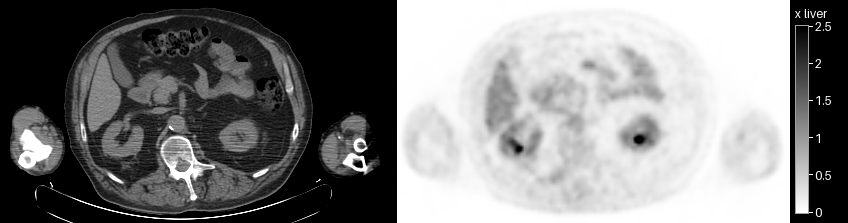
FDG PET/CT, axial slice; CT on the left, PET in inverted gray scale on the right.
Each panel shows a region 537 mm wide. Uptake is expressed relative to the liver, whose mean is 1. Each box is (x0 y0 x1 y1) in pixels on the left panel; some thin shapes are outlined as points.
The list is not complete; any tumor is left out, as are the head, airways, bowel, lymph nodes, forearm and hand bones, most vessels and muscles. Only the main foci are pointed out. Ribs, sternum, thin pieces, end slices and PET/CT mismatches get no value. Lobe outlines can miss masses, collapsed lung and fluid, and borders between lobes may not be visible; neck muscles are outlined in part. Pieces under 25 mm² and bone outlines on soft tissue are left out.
Abdominal level.
[{"structure": "gallbladder", "location": "(108 45 132 87)", "uptake": "mean uptake 0.4 times the liver's"}, {"structure": "left kidney", "location": "(219 119 257 151)", "uptake": "mean uptake 1.1 times the liver's"}, {"structure": "right kidney", "location": "(102 121 143 156)", "uptake": "mean uptake 1.2 times the liver's"}, {"structure": "liver", "location": "(87 54 121 131)", "uptake": "here 1.0 times the whole liver's mean"}, {"structure": "pancreas", "location": "(154 76 176 103)", "uptake": "mean uptake 0.7 times the liver's"}, {"structure": "aorta", "location": "(168 115 184 131)", "uptake": "mean uptake 0.9 times the liver's"}, {"structure": "inferior vena cava", "location": "(153 107 165 113)"}, {"structure": "left deep back muscles", "location": "(195 170 248 200)", "uptake": "mean uptake 0.3 times the liver's"}, {"structure": "right deep back muscles", "location": "(129 184 187 205)", "uptake": "mean uptake 0.5 times the liver's"}, {"structure": "right psoas", "location": "(158 162 164 175)"}, {"structure": "right humerus", "location": "(18 129 51 161)", "uptake": "mean uptake 0.2 times the liver's"}, {"structure": "vertebra", "location": "outline 174,136 182,137 189,142 193,156 199,163 213,166 204,169 200,175 195,175 193,172 189,174 194,199 191,199 186,180 183,177 172,177 170,168 161,155 162,144", "uptake": "mean uptake 0.6 times the liver's"}, {"structure": "right ribs", "location": "(81 124 85 140) and (108 173 121 182)"}, {"structure": "left ribs", "location": "(293 124 297 139) and (253 168 268 177)"}]
Increased uptake in or close to the left kidney lies at (237 135 248 143); peak above 2.5 times the liver's mean, the top of the scale. On PET there is increased uptake at (117 144 124 152), in or next to the right kidney (peak above 2.5 times the liver's mean, the top of the scale).